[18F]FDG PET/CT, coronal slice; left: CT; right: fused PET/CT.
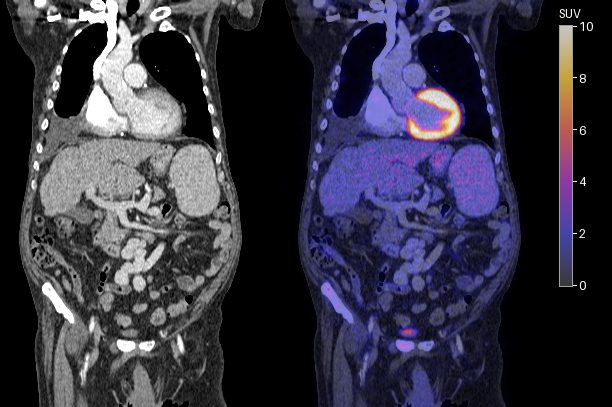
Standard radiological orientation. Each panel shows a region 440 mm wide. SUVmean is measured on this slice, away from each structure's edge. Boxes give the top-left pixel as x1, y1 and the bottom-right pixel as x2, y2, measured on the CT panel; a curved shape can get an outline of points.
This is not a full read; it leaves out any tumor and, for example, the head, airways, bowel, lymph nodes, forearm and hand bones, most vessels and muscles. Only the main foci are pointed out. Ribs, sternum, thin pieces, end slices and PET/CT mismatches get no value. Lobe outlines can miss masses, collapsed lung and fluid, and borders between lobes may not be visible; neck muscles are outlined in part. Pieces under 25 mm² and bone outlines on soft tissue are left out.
The plane lies in the middle of the trunk.
Gallbladder x1=65 y1=206 x2=92 y2=222: mean SUV 0.8. The liver is at x1=39 y1=139 x2=159 y2=215. Lower lobe of the left lung at x1=182 y1=114 x2=214 y2=145. The middle lobe of the right lung is at x1=54 y1=90 x2=87 y2=117. Upper lobe of the left lung x1=140 y1=32 x2=208 y2=115: mean SUV 0.4. Upper lobe of the right lung, x1=57 y1=24 x2=106 y2=98, mean SUV 0.4. Pancreas, x1=101 y1=210 x2=126 y2=243 and x1=152 y1=188 x2=164 y2=202, mean SUV 1.4. The spleen is at x1=170 y1=144 x2=219 y2=215. Stomach with its contents: x1=150 y1=144 x2=173 y2=173. Left lobe of the thyroid at x1=137 y1=0 x2=149 y2=14. The right lobe of the thyroid is at x1=118 y1=0 x2=125 y2=14. The heart muscle is at outline 144,88 161,88 177,101 181,109 181,125 173,134 165,138 155,138 154,140 153,138 140,138 131,132 126,114 134,125 144,133 162,133 169,129 175,121 173,107 161,95 150,95 145,98 136,97 138,92, mean SUV 10.0. Right atrium x1=84 y1=90 x2=125 y2=136: mean SUV 1.9. Left ventricle x1=124 y1=96 x2=174 y2=132: mean SUV 4.2. The aorta is at x1=101 y1=45 x2=132 y2=108, mean SUV 1.6. The left femoral artery is at x1=177 y1=334 x2=183 y2=352. The right external iliac or femoral artery is at x1=89 y1=315 x2=94 y2=331. Left femoral vein at x1=170 y1=339 x2=176 y2=352. The right external iliac or femoral vein is at x1=91 y1=323 x2=100 y2=355. Portal or splenic vein, outline 89,186 94,186 94,194 97,197 112,203 120,203 121,201 137,203 147,191 150,193 150,198 143,209 138,209 133,205 118,213 114,209 100,207 88,198 85,194 85,189, mean SUV 1.8. Pulmonary artery x1=124 y1=64 x2=144 y2=85: mean SUV 1.5. Right iliopsoas muscle, x1=65 y1=306 x2=87 y2=353, mean SUV 1.1. Left pubic bone near the pubic tubercle: x1=140 y1=341 x2=153 y2=350. Right iliac bone, outline 46,281 51,285 64,307 71,313 72,322 69,322 61,312 58,312 53,302 43,292 42,285, mean SUV 2.5. Right pubis, x1=116 y1=339 x2=134 y2=352, mean SUV 3.1. The left clavicle is at x1=150 y1=8 x2=169 y2=20, mean SUV 1.4. The right clavicle is at x1=90 y1=0 x2=115 y2=10, mean SUV 1.4. The right humerus is at x1=35 y1=0 x2=45 y2=7. The right ribs are at x1=90 y1=17 x2=102 y2=23 and x1=74 y1=30 x2=80 y2=35 and x1=62 y1=45 x2=66 y2=53 and x1=56 y1=66 x2=61 y2=74 and x1=52 y1=81 x2=58 y2=89 and x1=48 y1=99 x2=51 y2=108 and x1=42 y1=120 x2=47 y2=128 and x1=36 y1=144 x2=41 y2=151 and x1=34 y1=161 x2=37 y2=168. Left ribs: x1=160 y1=23 x2=174 y2=31 and x1=185 y1=36 x2=189 y2=42 and x1=196 y1=53 x2=198 y2=61 and x1=201 y1=69 x2=205 y2=78 and x1=203 y1=86 x2=207 y2=95 and x1=208 y1=105 x2=212 y2=113 and x1=213 y1=128 x2=219 y2=138 and x1=216 y1=152 x2=220 y2=162.
Further areas of uptake in the abdomen or pelvis: x1=124 y1=328 x2=131 y2=333; SUV up to 6.0 here.